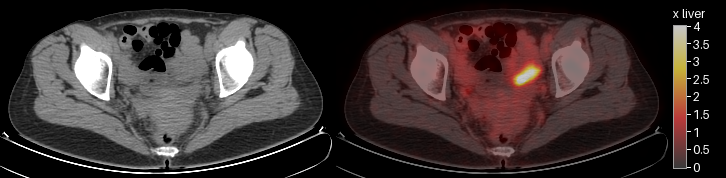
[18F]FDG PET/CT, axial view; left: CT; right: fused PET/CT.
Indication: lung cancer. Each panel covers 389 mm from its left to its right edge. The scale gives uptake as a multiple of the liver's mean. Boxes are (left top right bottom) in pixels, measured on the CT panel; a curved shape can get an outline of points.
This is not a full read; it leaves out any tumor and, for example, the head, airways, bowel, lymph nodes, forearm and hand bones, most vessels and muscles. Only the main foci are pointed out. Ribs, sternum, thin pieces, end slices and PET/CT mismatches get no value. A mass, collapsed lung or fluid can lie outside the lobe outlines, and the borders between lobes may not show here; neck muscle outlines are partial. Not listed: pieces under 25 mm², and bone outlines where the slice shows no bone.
The slice passes through the pelvis.
Left external iliac or femoral artery: (206 34 215 42). Right external iliac or femoral artery at (108 35 115 43). Left external iliac or femoral vein: (203 43 211 60). The right external iliac or femoral vein is at (114 44 119 57). Left gluteus maximus, outline 286,88 291,89 296,96 296,104 289,112 250,121 209,144 191,146 194,137 217,115 243,101, mean uptake 0.2 times the liver's. Right gluteus maximus outline 43,95 50,98 62,97 112,117 144,144 145,151 138,152 80,126 42,117 37,104: mean uptake 0.2 times the liver's. Left gluteus medius, (261 37 289 92), mean uptake 0.2 times the liver's. Right gluteus medius (33 49 64 97): mean uptake 0.2 times the liver's. The left gluteus minimus is at (250 36 268 85), mean uptake 0.2 times the liver's. The right gluteus minimus is at outline 60,47 64,48 66,60 83,91 71,86 57,71 55,56, mean uptake 0.3 times the liver's. The left iliopsoas is at (214 20 249 48), mean uptake 0.2 times the liver's. Right iliopsoas (71 27 111 54): mean uptake 0.4 times the liver's. The left ilium and acetabulum are at (216 41 252 97), mean uptake 0.3 times the liver's. Right ilium and acetabulum, (75 45 111 100), mean uptake 0.4 times the liver's. Coccyx or lowest sacrum at (153 147 177 155).
There is increased uptake at (178 65 204 85) (peak above 4 times the liver's mean, the top of the scale).